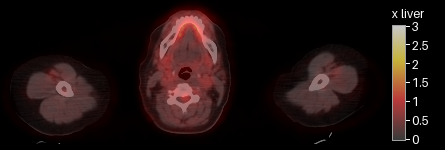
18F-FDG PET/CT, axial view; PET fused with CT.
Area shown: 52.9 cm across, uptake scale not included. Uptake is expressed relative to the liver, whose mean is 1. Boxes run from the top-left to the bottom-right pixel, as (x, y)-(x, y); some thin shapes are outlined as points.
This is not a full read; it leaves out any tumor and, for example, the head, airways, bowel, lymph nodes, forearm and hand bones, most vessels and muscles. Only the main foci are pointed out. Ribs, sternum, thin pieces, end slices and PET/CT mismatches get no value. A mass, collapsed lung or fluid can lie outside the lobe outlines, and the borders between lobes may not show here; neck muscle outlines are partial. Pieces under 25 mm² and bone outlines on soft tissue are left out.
Level of the middle cervical spine.
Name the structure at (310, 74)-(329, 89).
Left humerus, mean uptake 0.3 times the liver's.
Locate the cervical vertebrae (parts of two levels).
At (178, 83)-(188, 87) and outline (189, 87) (191, 93) (196, 95) (198, 99) (190, 102) (185, 108) (185, 112) (179, 105) (167, 102) (169, 98) (168, 91) (177, 88) (186, 91).
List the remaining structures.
Right humerus: (55, 81)-(72, 95); mean uptake 0.4 times the liver's